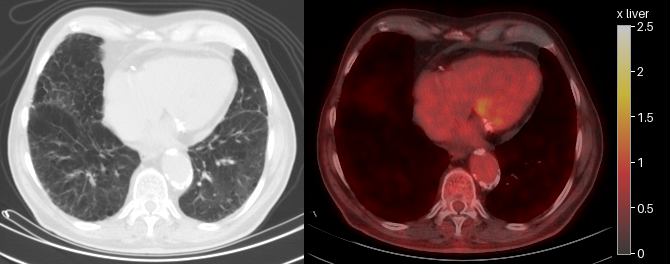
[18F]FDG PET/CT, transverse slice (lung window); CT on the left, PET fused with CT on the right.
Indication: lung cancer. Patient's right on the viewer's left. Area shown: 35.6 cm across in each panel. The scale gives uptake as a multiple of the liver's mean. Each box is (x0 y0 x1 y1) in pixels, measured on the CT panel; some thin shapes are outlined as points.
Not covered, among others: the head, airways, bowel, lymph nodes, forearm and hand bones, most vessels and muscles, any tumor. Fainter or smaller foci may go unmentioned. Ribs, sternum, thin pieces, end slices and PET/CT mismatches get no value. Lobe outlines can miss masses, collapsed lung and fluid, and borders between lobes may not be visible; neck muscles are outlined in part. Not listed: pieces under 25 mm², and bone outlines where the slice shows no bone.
Thoracic level.
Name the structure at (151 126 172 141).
Left atrium.
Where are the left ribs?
At (239 44 246 52) and (263 81 271 106) and (268 133 273 159) and (237 181 263 217) and (167 200 177 216) and (198 224 216 229).
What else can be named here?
Left upper lobe: (224 50 267 118); mean uptake 0.2 times the liver's
Myocardium: outline 209,59 221,60 231,68 234,76 232,90 222,109 205,128 186,132 184,131 188,127 205,116 223,94 228,78 226,70 219,64 211,64 198,72 172,105 167,117 161,105 189,70; mean uptake 0.8 times the liver's
Left ventricle: (168 65 227 130); mean uptake 0.8 times the liver's
Aorta: (161 152 191 183); mean uptake 0.8 times the liver's
Right deep back muscles: (104 221 145 238); mean uptake 0.4 times the liver's
Left deep back muscles: (155 222 200 240); mean uptake 0.4 times the liver's
Vertebrae (parts of two levels): (127 169 167 223) and (144 217 157 234); mean uptake 0.8 times the liver's
Inferior vena cava: (115 127 142 139)
Right ventricle: (134 55 204 106); mean uptake 0.7 times the liver's
Right lower lobe: (28 110 140 221); mean uptake 0.2 times the liver's
Right atrium: (106 72 156 135); mean uptake 0.7 times the liver's
Right ribs: (37 54 48 73) and (22 108 27 127) and (25 154 40 187) and (121 200 133 216) and (75 223 99 229)
Left lower lobe: (179 111 268 222); mean uptake 0.2 times the liver's
Right middle lobe: (29 33 104 121); mean uptake 0.2 times the liver's